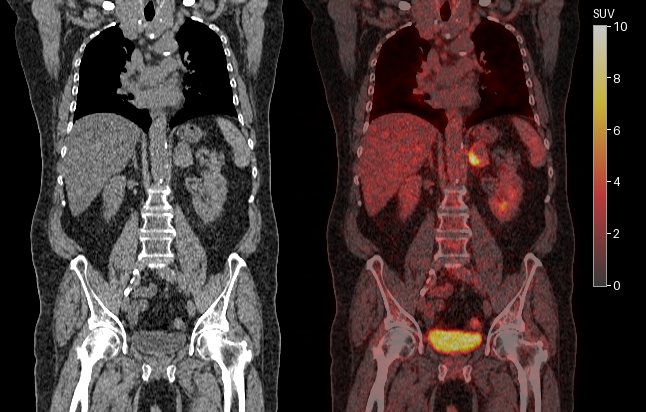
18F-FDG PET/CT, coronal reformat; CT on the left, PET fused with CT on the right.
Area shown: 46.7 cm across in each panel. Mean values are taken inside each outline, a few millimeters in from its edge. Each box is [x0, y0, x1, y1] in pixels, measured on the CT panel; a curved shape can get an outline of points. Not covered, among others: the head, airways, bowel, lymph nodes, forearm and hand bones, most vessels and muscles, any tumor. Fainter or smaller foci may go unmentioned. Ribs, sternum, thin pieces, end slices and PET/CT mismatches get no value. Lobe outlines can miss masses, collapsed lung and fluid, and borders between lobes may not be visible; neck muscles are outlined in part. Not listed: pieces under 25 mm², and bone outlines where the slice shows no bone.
The plane lies in the middle of the trunk.
Right adrenal: [129, 150, 137, 169]. Bladder, [132, 331, 185, 353], SUV up to 8.8 here. The left kidney is at [192, 170, 226, 222], mean SUV 2.6. Right kidney [103, 176, 125, 216]: mean SUV 2.5. Liver, [63, 114, 140, 216], mean SUV 2.3. The lower lobe of the left lung is at [169, 105, 236, 126], mean SUV 0.5. Lower lobe of the right lung, outline 126,103 137,110 146,110 150,118 146,132 139,124 122,113 116,113 115,111 89,111 78,119 74,119 75,112 99,109 104,105 123,105 127,109, mean SUV 0.8. The middle lobe of the right lung is at [75, 84, 122, 111] and [125, 96, 130, 102], mean SUV 0.8. The upper lobe of the left lung is at [176, 19, 231, 106], mean SUV 0.7. The upper lobe of the right lung is at [77, 26, 132, 95], mean SUV 0.7. Pancreas [202, 155, 223, 171]: mean SUV 1.3. Spleen, [216, 118, 248, 166], mean SUV 2.1. Stomach with its contents [176, 124, 201, 143]: mean SUV 1.7. Left lobe of the thyroid: [145, 21, 150, 27]. The right lobe of the thyroid is at [140, 11, 144, 27]. The left atrium is at [139, 84, 178, 108], mean SUV 1.6. Aorta [149, 114, 167, 183] and [154, 37, 176, 53]: mean SUV 1.8. The left iliac artery is at outline 174,268 178,272 180,272 182,282 184,283 184,286 189,292 187,295 183,291 183,288 180,286 176,275 171,272 171,270 173,270. Right iliac artery at [124, 270, 139, 297]. Left iliac vein, [155, 266, 175, 282] and [187, 300, 194, 315], mean SUV 1.5. The right iliac vein is at [121, 296, 128, 312] and [134, 260, 143, 271], mean SUV 1.3. Portal or splenic vein at [207, 152, 215, 156]. The pulmonary artery is at [139, 58, 175, 83], mean SUV 1.4. The left gluteus medius is at [237, 270, 258, 334], mean SUV 0.9. Right gluteus medius, [54, 272, 76, 332], mean SUV 0.9. Left gluteus minimus [227, 290, 242, 336]: mean SUV 1.0. The right gluteus minimus is at [72, 285, 88, 332], mean SUV 0.7. Left iliopsoas muscle, [174, 212, 229, 310], mean SUV 0.9. Right iliopsoas muscle [87, 215, 136, 312]: mean SUV 0.9. Left iliac bone and acetabulum outline 232,253 236,253 242,258 245,265 241,266 229,290 224,313 228,326 227,330 224,332 211,330 204,334 198,342 196,340 193,343 190,355 188,348 190,347 191,333 195,324 215,301 218,294 223,291 230,278 228,258: mean SUV 1.2. Left pubis, [166, 363, 175, 381], mean SUV 1.7. The right iliac bone and acetabulum are at outline 77,255 83,255 86,262 85,276 93,293 107,310 116,316 123,328 126,339 125,353 121,343 117,342 109,332 92,330 89,327 88,318 91,315 91,311 84,287 77,273 70,267 71,260, mean SUV 1.4. The right pubis is at [143, 363, 150, 379]. Left clavicle at [183, 0, 193, 5]. The right clavicle is at [103, 2, 113, 10]. Left femur [197, 330, 250, 411]: mean SUV 0.9. The right femur is at [69, 328, 118, 411], mean SUV 0.8. Vertebrae (parts of four levels) [143, 189, 170, 209] and [141, 213, 175, 233] and [138, 238, 172, 257] and [150, 264, 162, 267]: mean SUV 2.1. Right ribs: [105, 22, 114, 27] and [91, 32, 97, 38] and [80, 45, 84, 51] and [76, 60, 79, 66] and [74, 73, 78, 81] and [73, 86, 76, 95] and [71, 101, 75, 111] and [68, 122, 71, 132] and [62, 146, 65, 154] and [59, 176, 61, 183] and [62, 200, 64, 205]. Left ribs: [193, 17, 200, 21] and [209, 24, 217, 31] and [220, 36, 224, 42] and [224, 49, 228, 55] and [227, 64, 230, 70] and [230, 79, 234, 87] and [232, 96, 237, 104] and [238, 114, 242, 123] and [249, 139, 251, 147] and [252, 167, 255, 175] and [249, 195, 251, 201].
On PET there is increased uptake at [202, 200, 211, 211], in or next to the left kidney (SUV up to 5.7 here).
Further areas of uptake in the abdomen or pelvis: [171, 150, 184, 166]; SUV up to 9.9 here.